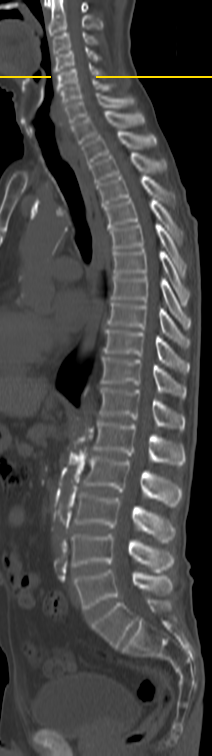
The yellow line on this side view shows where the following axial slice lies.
The line runs through the body of C5.
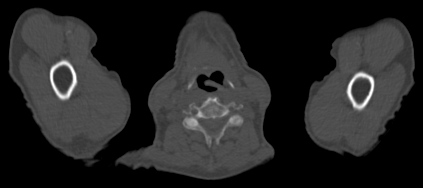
CT, axial slice, bone window.
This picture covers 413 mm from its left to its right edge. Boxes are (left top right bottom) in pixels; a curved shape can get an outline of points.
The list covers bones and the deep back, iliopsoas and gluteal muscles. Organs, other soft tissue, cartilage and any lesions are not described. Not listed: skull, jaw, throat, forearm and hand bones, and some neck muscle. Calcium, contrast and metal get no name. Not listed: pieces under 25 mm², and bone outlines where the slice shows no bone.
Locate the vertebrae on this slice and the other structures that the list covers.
Anatomy:
- C5: (182 97 243 118) and (182 117 211 146) and (215 114 243 143)
- Left humerus: (347 71 374 112)
- Right humerus: (50 58 76 101)